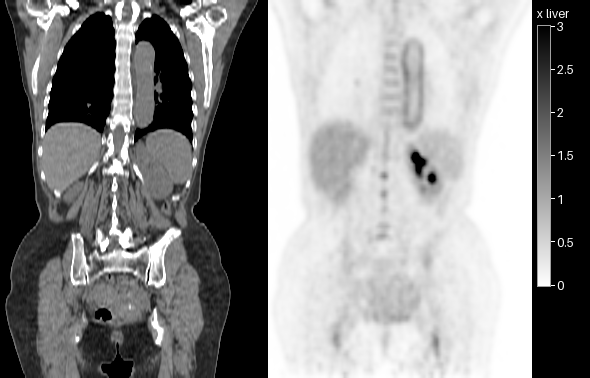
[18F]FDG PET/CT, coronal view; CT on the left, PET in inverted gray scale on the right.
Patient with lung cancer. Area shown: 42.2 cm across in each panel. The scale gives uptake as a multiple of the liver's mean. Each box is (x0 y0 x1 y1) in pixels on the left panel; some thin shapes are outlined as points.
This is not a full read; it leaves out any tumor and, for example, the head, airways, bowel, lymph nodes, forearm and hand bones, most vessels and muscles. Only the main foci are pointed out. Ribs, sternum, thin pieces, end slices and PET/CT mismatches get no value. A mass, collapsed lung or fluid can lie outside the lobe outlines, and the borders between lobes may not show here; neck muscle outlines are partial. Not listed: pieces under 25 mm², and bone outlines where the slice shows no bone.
The plane lies in the back part of the trunk.
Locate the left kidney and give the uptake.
At (146 166 172 199) and (140 156 149 168); mean uptake 1.6 times the liver's.
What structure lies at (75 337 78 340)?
Right ischium.
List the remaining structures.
Right gluteus medius: (62 244 71 286)
Left ilium: (148 228 180 286); mean uptake 0.6 times the liver's
Left scapula: outline 198,16 204,16 207,24 214,28 210,50 211,86 208,105 204,105 205,72 203,47 198,34 186,27 186,19 191,19 193,22 and (203 0 215 8); mean uptake 0.3 times the liver's
Aorta: (134 41 154 127); mean uptake 0.8 times the liver's
Left deep back muscles: (118 175 147 230); mean uptake 0.4 times the liver's
Right ribs: (106 9 110 15) and (114 22 116 27) and (72 25 79 33) and (58 50 62 58) and (51 66 55 74) and (47 84 50 93) and (44 97 48 105) and (43 109 47 118) and (41 125 44 136) and (102 137 105 143) and (39 147 41 155) and (91 159 97 171) and (42 172 44 180) and (54 191 58 196)
Left lower lobe: (134 62 192 140); mean uptake 0.3 times the liver's
Right lower lobe: (45 62 113 130); mean uptake 0.3 times the liver's
Spleen: (146 131 191 183); mean uptake 0.8 times the liver's
Left gluteus medius: (165 241 186 283); mean uptake 0.3 times the liver's
Right scapula: (37 6 68 33) and (32 59 38 93); mean uptake 0.4 times the liver's
Right deep back muscles: (80 175 111 240); mean uptake 0.4 times the liver's
Sacrum: (86 247 150 283); mean uptake 0.5 times the liver's
Left humerus: (205 6 226 27); mean uptake 0.2 times the liver's
Vertebrae (parts of 17 levels): (105 0 110 5) and (145 0 150 5) and (116 3 122 11) and (132 3 139 11) and (116 12 120 21) and (132 12 138 21) and (116 25 134 36) and (116 37 133 49) and (116 50 130 61) and (116 62 129 77) and (114 78 131 90) and (113 91 131 102) and (112 103 131 118) and (110 119 129 133) and (107 134 112 152) and (121 134 128 152) and (123 150 128 165) and (103 153 107 161) and (108 159 122 174) and (102 169 105 174) and (125 172 128 177) and (112 178 117 190) and (113 194 116 208) and (112 212 117 224) and (110 225 128 236) and (120 231 144 246) and (99 241 109 246) and (113 250 125 252) and (114 256 126 261); mean uptake 0.7 times the liver's
Liver: (42 122 101 190); mean uptake on this slice 1.0 times the whole liver's mean
Right upper lobe: (56 12 115 74); mean uptake 0.2 times the liver's
Left clavicle: (181 0 200 18); mean uptake 0.3 times the liver's
Left gluteus maximus: (170 269 201 377); mean uptake 0.2 times the liver's
Left ribs: (145 12 149 18) and (135 25 136 30) and (171 28 178 36) and (184 53 188 61) and (189 72 193 80) and (191 91 195 99) and (192 106 196 115) and (192 122 195 130) and (192 137 196 146) and (131 137 133 143) and (192 159 196 165) and (134 166 140 177) and (186 181 189 186) and (173 197 178 199)
Left hip bone: outline 154,309 156,312 156,321 158,322 159,327 163,328 160,346 156,343 158,336 156,328 151,324
Left upper lobe: (136 16 185 65); mean uptake 0.2 times the liver's
Right humerus: (26 0 50 15); mean uptake 0.2 times the liver's
Right gluteus maximus: (37 256 74 377); mean uptake 0.3 times the liver's
Right ilium: (71 234 86 283); mean uptake 0.6 times the liver's
Right clavicle: (67 0 77 8)
Increased uptake in or close to the left kidney lies at (143 150 158 177) and (159 172 167 183); highest among them: peak above 3 times the liver's mean, the top of the scale.